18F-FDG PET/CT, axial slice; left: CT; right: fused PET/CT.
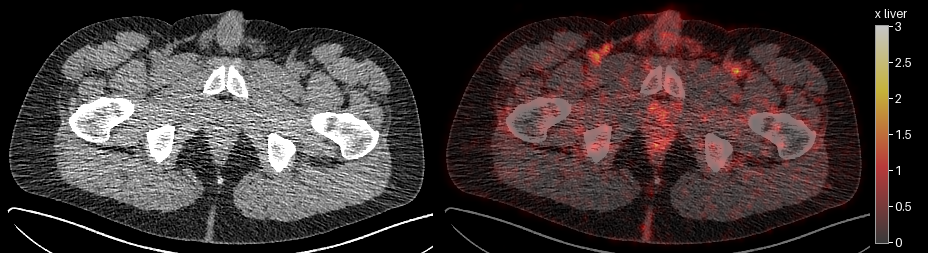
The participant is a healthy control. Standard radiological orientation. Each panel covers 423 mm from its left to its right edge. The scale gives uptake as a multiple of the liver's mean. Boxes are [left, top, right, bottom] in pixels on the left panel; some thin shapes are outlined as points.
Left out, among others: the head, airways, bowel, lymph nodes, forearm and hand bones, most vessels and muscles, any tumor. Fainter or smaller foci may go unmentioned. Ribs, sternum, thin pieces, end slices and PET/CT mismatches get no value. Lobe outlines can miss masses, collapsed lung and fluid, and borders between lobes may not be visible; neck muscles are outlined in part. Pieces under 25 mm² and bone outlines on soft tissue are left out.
The slice passes through the pelvis.
On this slice:
- Left gluteus maximus: [236, 157, 386, 218]; about 0.2 x liver
- Right gluteus maximus: [59, 142, 197, 209]; about 0.1 x liver
- Left iliopsoas muscle: [309, 73, 341, 105]; about 0.2 x liver
- Right iliopsoas muscle: [113, 60, 144, 92]; about 0.2 x liver
- Left ischium: [267, 133, 295, 173]; about 0.4 x liver
- Left body of the pubic bone: [227, 65, 248, 99]; about 0.5 x liver
- Right ischium: [147, 125, 174, 162]; about 0.5 x liver
- Right body of the pubic bone: [202, 66, 224, 96]; about 0.4 x liver
- Left femur: [310, 112, 378, 158]; about 0.2 x liver
- Right femur: [69, 97, 134, 142]; about 0.2 x liver